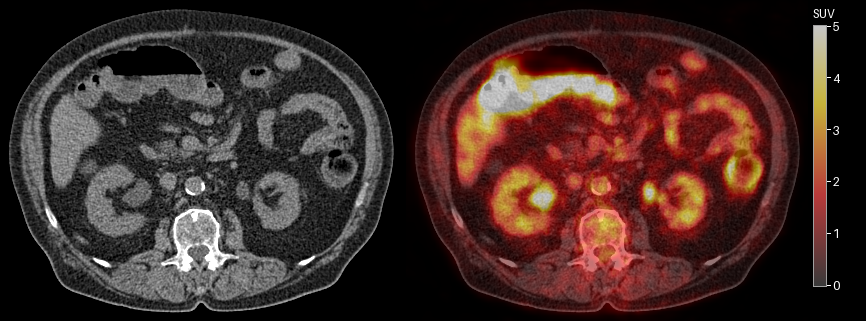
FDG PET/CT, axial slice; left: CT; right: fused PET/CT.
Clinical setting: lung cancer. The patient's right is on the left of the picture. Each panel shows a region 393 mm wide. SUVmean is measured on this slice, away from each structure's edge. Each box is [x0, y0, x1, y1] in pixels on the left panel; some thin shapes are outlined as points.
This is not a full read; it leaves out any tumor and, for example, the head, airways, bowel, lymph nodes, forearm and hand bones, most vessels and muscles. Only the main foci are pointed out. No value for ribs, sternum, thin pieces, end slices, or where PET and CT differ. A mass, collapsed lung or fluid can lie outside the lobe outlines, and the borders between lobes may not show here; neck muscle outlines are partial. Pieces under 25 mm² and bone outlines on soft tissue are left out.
The slice passes through the abdomen.
[{"structure": "left kidney", "location": "[254, 172, 299, 229]", "uptake": "mean SUV 2.9"}, {"structure": "right kidney", "location": "[86, 164, 143, 235]", "uptake": "mean SUV 2.8"}, {"structure": "liver", "location": "[49, 95, 99, 186]", "uptake": "mean SUV 2.6"}, {"structure": "pancreas", "location": "[160, 139, 191, 158]", "uptake": "mean SUV 1.3"}, {"structure": "aorta", "location": "[184, 176, 203, 194]", "uptake": "mean SUV 2.6"}, {"structure": "IVC", "location": "[160, 173, 176, 189]", "uptake": "mean SUV 2.3"}, {"structure": "left paraspinal muscles", "location": "[209, 259, 280, 297]", "uptake": "mean SUV 0.9"}, {"structure": "right paraspinal muscles", "location": "[115, 267, 194, 300]", "uptake": "mean SUV 0.9"}, {"structure": "left psoas muscle", "location": "[226, 212, 242, 247]", "uptake": "mean SUV 0.8"}, {"structure": "right psoas muscle", "location": "[155, 219, 170, 249]"}, {"structure": "vertebrae (parts of two levels)", "location": "[161, 208, 237, 269] and [209, 262, 214, 269]", "uptake": "mean SUV 2.4"}, {"structure": "right ribs", "location": "[46, 207, 56, 226] and [94, 258, 108, 266]"}, {"structure": "left rib", "location": "[300, 256, 314, 264]"}]
Increased uptake in or close to the left kidney lies at [239, 188, 247, 199]; peak above the display maximum of SUV 5. Increased uptake in or close to the right kidney lies at [126, 190, 146, 208]; peak above the display maximum of SUV 5.
There is increased uptake outside the named organs at [322, 161, 328, 177] (SUV up to 4.8 here). Uptake is also increased at [72, 67, 208, 127] (peak above the display maximum of SUV 5).